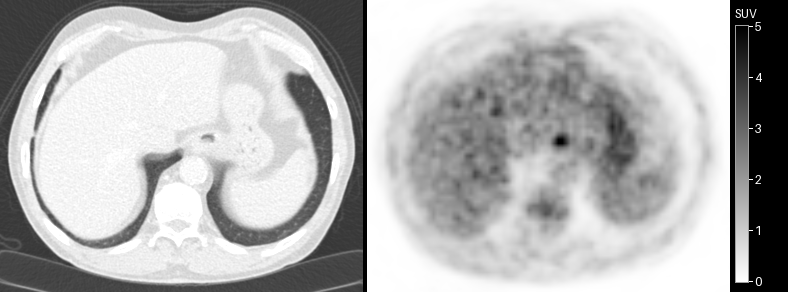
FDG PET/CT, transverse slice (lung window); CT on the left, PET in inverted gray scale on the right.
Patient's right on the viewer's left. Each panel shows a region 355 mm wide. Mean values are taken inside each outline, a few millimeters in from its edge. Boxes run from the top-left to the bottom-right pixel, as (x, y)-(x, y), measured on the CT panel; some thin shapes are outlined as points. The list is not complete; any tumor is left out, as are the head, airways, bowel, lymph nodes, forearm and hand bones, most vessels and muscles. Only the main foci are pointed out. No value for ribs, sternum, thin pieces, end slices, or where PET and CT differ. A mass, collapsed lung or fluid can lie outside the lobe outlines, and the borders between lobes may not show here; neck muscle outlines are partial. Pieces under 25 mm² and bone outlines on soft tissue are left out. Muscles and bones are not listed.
Level of the lung bases and upper abdomen.
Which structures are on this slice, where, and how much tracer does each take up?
Structures:
- Liver: (38, 42)-(224, 236); SUVmean 2.2
- Left lower lobe: outline (292, 71) (306, 72) (311, 76) (320, 89) (331, 119) (331, 171) (323, 198) (311, 218) (291, 235) (266, 244) (244, 245) (228, 241) (207, 205) (207, 192) (215, 179) (216, 168) (224, 166) (220, 193) (226, 212) (241, 225) (255, 229) (274, 228) (291, 219) (310, 195) (318, 178) (318, 156) (312, 132) (285, 84) (288, 72); SUVmean 0.4
- Right lower lobe: outline (175, 151) (181, 152) (181, 158) (160, 172) (137, 233) (110, 247) (90, 247) (70, 238) (42, 210) (31, 179) (32, 174) (41, 201) (68, 233) (84, 240) (106, 239) (134, 222) (144, 207) (147, 174) (142, 159) (147, 154) (164, 156) and outline (58, 69) (60, 69) (60, 75) (53, 85) (40, 121) (34, 128) (39, 103) (44, 96) (45, 88) and (30, 139)-(32, 151); SUVmean 0.8
- Spleen: (230, 148)-(307, 224); SUVmean 2.0
- Stomach: (208, 83)-(274, 179); SUVmean 3.0
- Aorta: (179, 157)-(207, 184); SUVmean 1.7
- Inferior vena cava: (135, 136)-(158, 150); SUVmean 1.8